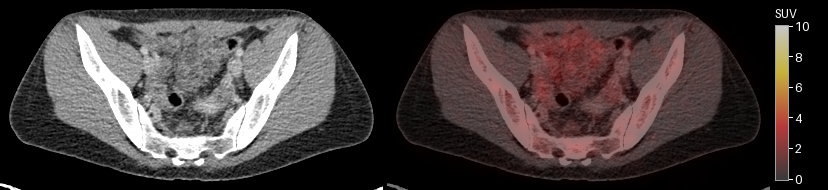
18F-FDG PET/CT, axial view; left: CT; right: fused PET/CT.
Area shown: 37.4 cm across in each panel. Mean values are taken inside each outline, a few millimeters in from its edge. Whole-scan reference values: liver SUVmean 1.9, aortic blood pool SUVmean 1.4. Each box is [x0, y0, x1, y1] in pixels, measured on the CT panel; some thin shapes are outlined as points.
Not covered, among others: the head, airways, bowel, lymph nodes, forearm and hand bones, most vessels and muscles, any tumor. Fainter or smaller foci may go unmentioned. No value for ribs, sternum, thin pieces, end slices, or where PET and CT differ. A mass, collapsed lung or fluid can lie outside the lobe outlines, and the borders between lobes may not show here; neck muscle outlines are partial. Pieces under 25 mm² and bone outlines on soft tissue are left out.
Pelvic level.
The left iliac artery is at [235, 48, 243, 56]. Right iliac artery at [140, 46, 146, 54]. Left iliac vein at [229, 57, 242, 76]. Right iliac vein at [143, 55, 154, 73]. The left gluteus maximus is at outline 323,103 327,105 327,111 316,124 280,139 251,158 237,161 267,131 291,122, SUVmean 0.4. Right gluteus maximus outline 55,102 65,103 116,129 145,154 148,162 135,161 93,131 61,118 55,111: SUVmean 0.4. Left gluteus medius [272, 34, 331, 121]: SUVmean 0.6. The right gluteus medius is at outline 52,39 60,40 63,59 71,73 108,106 113,119 103,118 50,94 44,59 47,43, SUVmean 0.5. Left gluteus minimus [283, 35, 313, 91]: SUVmean 0.6. Right gluteus minimus, outline 66,31 73,32 80,62 102,94 81,81 67,62 64,54, SUVmean 0.7. The left iliopsoas is at [241, 20, 293, 82], SUVmean 0.7. The right iliopsoas is at [83, 20, 139, 82], SUVmean 0.7. Left ilium, outline 295,32 296,61 290,78 277,92 259,131 248,144 238,148 238,132 247,102, SUVmean 1.3. Right ilium, outline 77,25 88,35 103,64 128,88 136,102 140,125 137,144 121,127 103,89 84,67, SUVmean 1.3. The sacrum is at outline 138,106 146,112 154,130 169,139 222,136 229,119 243,108 234,139 236,148 227,151 222,158 215,156 210,148 204,148 199,152 202,164 197,164 196,158 183,158 183,162 174,164 172,159 177,156 177,151 164,145 165,158 158,158 143,148, SUVmean 1.4.